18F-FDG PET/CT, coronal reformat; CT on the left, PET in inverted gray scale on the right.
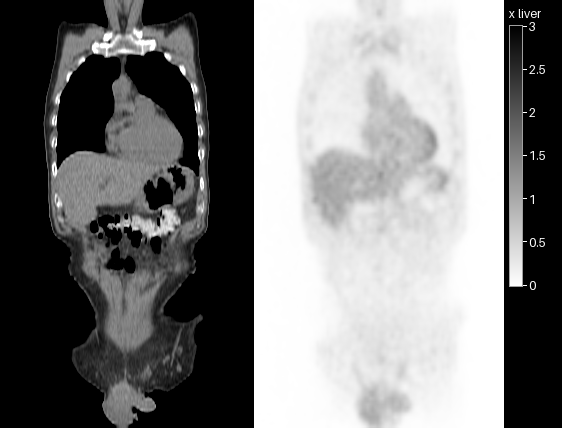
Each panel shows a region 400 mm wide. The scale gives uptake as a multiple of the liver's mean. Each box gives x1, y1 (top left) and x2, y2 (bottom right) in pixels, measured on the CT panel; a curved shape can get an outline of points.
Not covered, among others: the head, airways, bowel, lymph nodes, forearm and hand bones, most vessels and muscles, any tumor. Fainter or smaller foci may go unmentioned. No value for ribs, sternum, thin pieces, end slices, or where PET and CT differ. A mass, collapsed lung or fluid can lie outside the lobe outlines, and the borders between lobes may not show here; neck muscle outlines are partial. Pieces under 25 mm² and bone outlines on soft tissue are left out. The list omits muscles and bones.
The plane lies in the front part of the trunk.
Liver, x1=58 y1=150 x2=163 y2=230, mean uptake on this slice 0.9 times the whole liver's mean. The lower lobe of the left lung is at x1=182 y1=156 x2=198 y2=174. Lower lobe of the right lung: x1=58 y1=153 x2=67 y2=165. Middle lobe of the right lung x1=57 y1=103 x2=113 y2=152: about 0.2 x liver. Upper lobe of the left lung x1=127 y1=53 x2=197 y2=158: about 0.2 x liver. The upper lobe of the right lung is at x1=61 y1=56 x2=119 y2=108, about 0.2 x liver. Stomach with its contents x1=136 y1=166 x2=193 y2=211: about 0.5 x liver. Heart muscle at outline 156,116 159,119 167,119 168,122 172,122 181,134 182,149 178,158 173,158 172,161 158,161 148,149 145,131 148,122 151,122. Right atrium at x1=105 y1=112 x2=117 y2=136. Left ventricle, x1=153 y1=125 x2=178 y2=158, about 0.8 x liver. Right ventricle, x1=115 y1=106 x2=155 y2=161, about 0.8 x liver. Aorta, x1=113 y1=78 x2=129 y2=108, about 0.8 x liver. Pulmonary artery x1=134 y1=94 x2=151 y2=105: about 0.7 x liver.